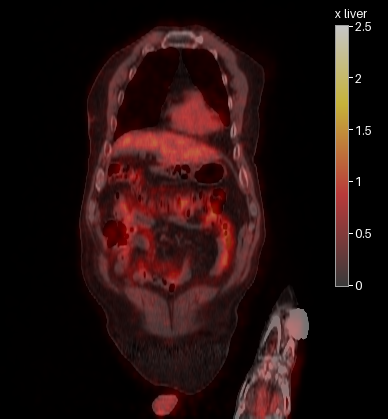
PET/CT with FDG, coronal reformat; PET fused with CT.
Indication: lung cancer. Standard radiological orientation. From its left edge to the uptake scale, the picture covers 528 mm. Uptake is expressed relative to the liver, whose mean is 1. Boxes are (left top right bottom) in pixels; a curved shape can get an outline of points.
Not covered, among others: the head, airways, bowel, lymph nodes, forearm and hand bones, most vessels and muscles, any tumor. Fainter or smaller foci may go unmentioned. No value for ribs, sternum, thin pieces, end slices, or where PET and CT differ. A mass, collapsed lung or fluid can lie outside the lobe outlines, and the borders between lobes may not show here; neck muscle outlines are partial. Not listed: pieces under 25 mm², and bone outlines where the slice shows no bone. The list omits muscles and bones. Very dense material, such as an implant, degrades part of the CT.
The plane lies in the front part of the trunk.
The liver is at (114 134 220 165), here 0.8 times the whole liver's mean. Middle lobe of the right lung, (114 91 165 137), about 0.2 x liver. Upper lobe of the left lung (182 50 227 124): about 0.2 x liver. Upper lobe of the right lung, (126 50 177 96), about 0.1 x liver. Stomach with its contents, (153 163 226 183), about 0.3 x liver. Heart muscle at (212 122 218 127). The right ventricle is at (168 91 212 133), about 0.7 x liver.